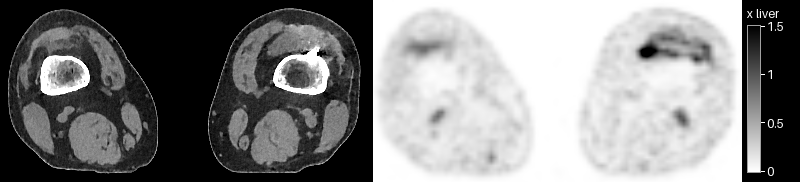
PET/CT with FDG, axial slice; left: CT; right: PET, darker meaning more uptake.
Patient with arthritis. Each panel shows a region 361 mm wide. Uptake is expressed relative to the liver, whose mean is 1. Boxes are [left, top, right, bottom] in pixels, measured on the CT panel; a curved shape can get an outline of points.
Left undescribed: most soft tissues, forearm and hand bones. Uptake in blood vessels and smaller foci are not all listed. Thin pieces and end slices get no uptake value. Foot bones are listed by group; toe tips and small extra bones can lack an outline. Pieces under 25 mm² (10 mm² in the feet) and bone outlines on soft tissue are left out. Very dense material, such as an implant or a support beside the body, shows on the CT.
Thighs.
Anatomy and uptake:
Left femur: [273, 42, 329, 94]; mean uptake 0.1 times the liver's
Right femur: [40, 54, 89, 94]; mean uptake 0.1 times the liver's
A focus of increased uptake lies in the left thigh, next to the left femur, at [265, 40, 305, 58]; peak above 1.5 times the liver's mean, the top of the scale. A focus of increased uptake lies in the left thigh, next to the left femur, at [318, 44, 336, 61]; peak uptake 1.2 times the liver's mean. There is a focus of increased uptake in the right thigh, next to the right femur (peak uptake 0.9 times the liver's mean), at [43, 46, 55, 51]. A blood vessel, other physiologic uptake, inflammation or a lesion can look like this.